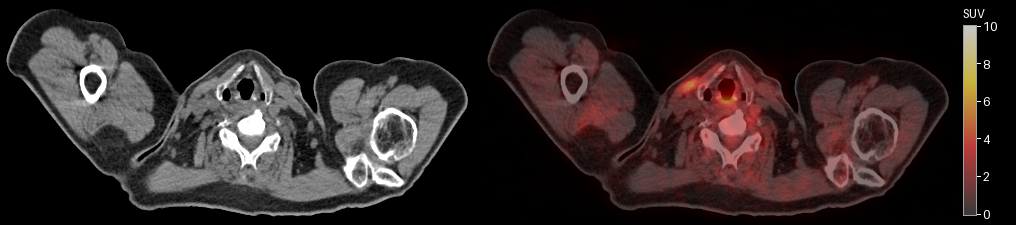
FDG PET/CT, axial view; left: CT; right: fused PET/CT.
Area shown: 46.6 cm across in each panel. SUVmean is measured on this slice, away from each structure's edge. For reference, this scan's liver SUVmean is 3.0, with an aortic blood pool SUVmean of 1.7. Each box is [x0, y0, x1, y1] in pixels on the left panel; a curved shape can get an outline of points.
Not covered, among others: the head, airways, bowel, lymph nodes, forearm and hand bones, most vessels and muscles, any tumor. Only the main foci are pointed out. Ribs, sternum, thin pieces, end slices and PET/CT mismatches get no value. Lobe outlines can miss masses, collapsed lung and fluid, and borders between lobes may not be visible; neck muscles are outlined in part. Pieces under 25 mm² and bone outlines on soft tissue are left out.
The slice passes through the middle of the neck.
The left paraspinal muscles (part) are at [257, 155, 274, 179], mean SUV 1.8. Right paraspinal muscles (part), [211, 152, 236, 174], mean SUV 1.3. Left clavicle, [343, 154, 367, 186], mean SUV 1.6. The left humerus is at [370, 108, 417, 161], mean SUV 0.8. The right humerus is at [80, 64, 106, 104], mean SUV 0.7. The left scapula is at [368, 158, 402, 186], mean SUV 0.6. Cervical vertebrae (parts of two levels) [238, 111, 264, 133] and [218, 120, 230, 125] and outline 223,128 236,135 240,147 249,154 271,135 279,135 279,142 273,151 258,154 254,167 251,163 241,167 240,154 221,142 220,131: mean SUV 2.1.
Focal uptake in the middle of the neck, far right of the midline, at [202, 80, 215, 90]: SUV up to 5.3 here. There is a focus of increased uptake in the middle of the neck, near the midline, in front of the spine (SUV up to 5.1 here), at [238, 96, 254, 105].